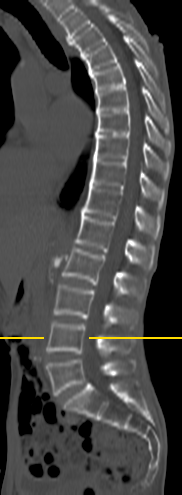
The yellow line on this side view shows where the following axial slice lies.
Level: L4.
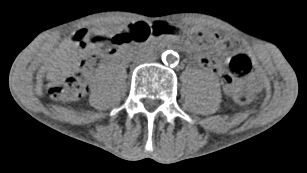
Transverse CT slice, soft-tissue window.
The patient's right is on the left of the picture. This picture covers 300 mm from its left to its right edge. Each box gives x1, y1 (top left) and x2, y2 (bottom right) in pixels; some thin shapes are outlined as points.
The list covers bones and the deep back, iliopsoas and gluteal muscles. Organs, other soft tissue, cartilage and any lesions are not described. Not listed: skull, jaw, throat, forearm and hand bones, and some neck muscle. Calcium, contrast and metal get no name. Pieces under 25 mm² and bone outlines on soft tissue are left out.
L4 vertebra at outline 142,64 159,64 175,73 175,101 190,119 176,115 170,121 164,112 157,111 150,133 152,149 145,148 148,116 144,112 134,112 130,117 129,112 120,109 111,115 114,108 124,104 130,95 133,72. The left deep back muscles are at x1=156 y1=122 x2=204 y2=160. Right deep back muscles: x1=94 y1=118 x2=145 y2=157. Left psoas: x1=182 y1=68 x2=218 y2=114. The right psoas is at x1=90 y1=62 x2=127 y2=107.